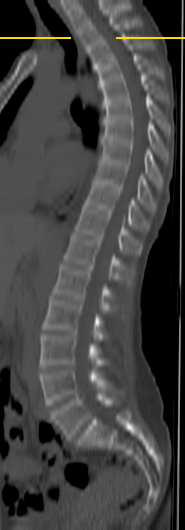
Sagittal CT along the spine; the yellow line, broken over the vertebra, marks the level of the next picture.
The line crosses the T2 vertebral body.
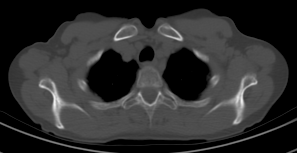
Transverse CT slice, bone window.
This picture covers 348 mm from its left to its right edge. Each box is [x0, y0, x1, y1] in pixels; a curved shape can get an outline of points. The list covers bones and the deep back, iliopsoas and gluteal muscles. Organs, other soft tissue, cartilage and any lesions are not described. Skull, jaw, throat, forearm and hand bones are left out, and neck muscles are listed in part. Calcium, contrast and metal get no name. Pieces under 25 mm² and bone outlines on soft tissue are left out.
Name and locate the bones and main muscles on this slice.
| Structure | Location |
|---|---|
| T2 vertebra | [137, 67, 161, 87] |
| part of T3 | outline 159,91 174,103 176,106 174,109 161,103 149,118 147,111 140,104 128,108 123,106 139,92 143,100 151,104 |
| left 1st rib | [194, 49, 208, 61] |
| left 2nd rib | [210, 75, 218, 86] |
| left 3rd rib | outline 165,85 180,101 195,102 207,98 209,100 197,107 176,104 163,92 |
| right 1st rib | [88, 50, 102, 66] |
| right 2nd rib | [79, 80, 86, 90] |
| right 3rd rib | outline 134,88 135,92 126,99 122,105 101,109 95,107 90,102 111,103 120,100 |
| left clavicle | [159, 25, 183, 40] |
| right clavicle | [113, 25, 136, 41] |
| left scapula | outline 246,73 253,73 257,82 244,91 243,118 238,123 233,123 235,111 230,105 220,105 212,109 235,93 |
| right scapula | outline 45,76 54,81 67,101 82,109 66,106 60,113 63,128 57,127 54,122 52,95 39,86 40,79 |
| left deep back muscles | [154, 105, 176, 124] |
| right deep back muscles | [121, 106, 146, 124] |